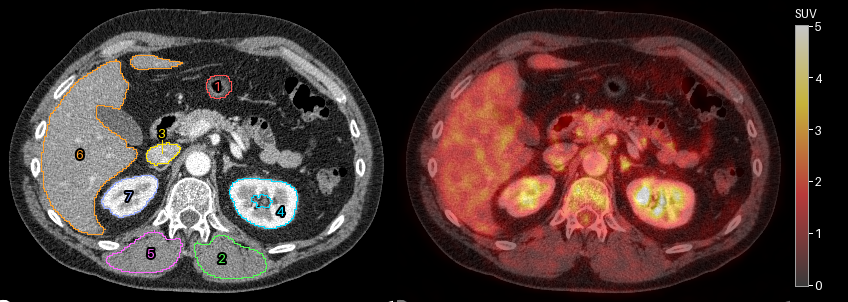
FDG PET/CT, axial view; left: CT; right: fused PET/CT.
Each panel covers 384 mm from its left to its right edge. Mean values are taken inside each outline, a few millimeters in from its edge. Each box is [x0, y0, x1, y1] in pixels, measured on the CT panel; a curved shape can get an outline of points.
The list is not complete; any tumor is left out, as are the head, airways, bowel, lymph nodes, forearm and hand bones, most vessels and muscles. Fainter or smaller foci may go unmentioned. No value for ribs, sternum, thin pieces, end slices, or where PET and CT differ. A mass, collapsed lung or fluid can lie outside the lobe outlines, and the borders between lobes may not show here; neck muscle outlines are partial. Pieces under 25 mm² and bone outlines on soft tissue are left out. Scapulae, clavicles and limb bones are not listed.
The slice passes through the abdomen.
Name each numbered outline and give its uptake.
1: stomach
2: left deep back muscles, SUVmean 0.8
3: inferior vena cava, SUVmean 1.8
4: left kidney, SUVmean 3.1
5: right deep back muscles, SUVmean 0.9
6: liver, SUVmean 2.0
7: right kidney, SUVmean 2.8
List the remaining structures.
Left adrenal gland: [223, 156, 243, 172]
Right adrenal gland: [149, 166, 166, 171]
Gallbladder: [97, 106, 142, 143]; SUVmean 1.7
Pancreas: outline 198,109 216,110 224,118 236,122 248,135 248,148 241,149 233,132 210,128 206,120 197,121 186,134 180,132 181,119; SUVmean 1.9
Aorta: [186, 152, 209, 175]; SUVmean 2.0
Portal and splenic vein: [187, 121, 209, 137] and [230, 142, 242, 158]
Vertebra: [166, 178, 211, 242]; SUVmean 2.7
Right ribs: [53, 76, 72, 98] and [35, 121, 45, 138] and [32, 159, 39, 177] and [49, 210, 62, 226] and [153, 210, 167, 225] and [98, 241, 117, 249]
Left ribs: [337, 95, 345, 101] and [351, 121, 359, 135] and [357, 159, 363, 175] and [210, 214, 227, 231] and [327, 216, 342, 234] and [269, 244, 294, 252]
Increased uptake in or close to the left kidney lies at [239, 186, 252, 204], [256, 191, 269, 215] and [277, 192, 282, 200]; highest among them: peak above SUV 5, the top of the scale. On PET there is increased uptake at [126, 197, 134, 202], in or next to the right kidney (peak SUV 4.1 in this picture).